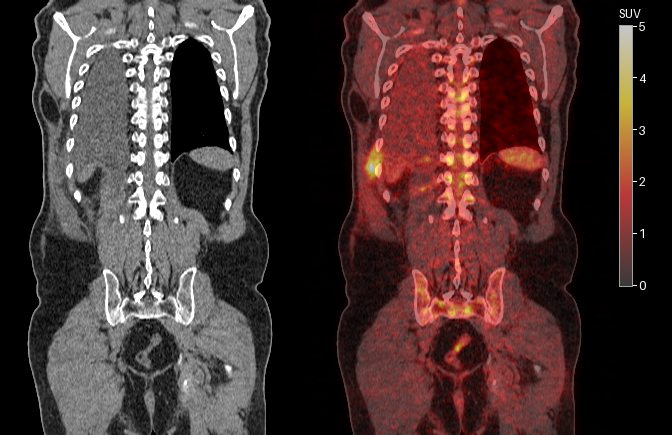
PET/CT with FDG, coronal reformat; left: CT; right: fused PET/CT.
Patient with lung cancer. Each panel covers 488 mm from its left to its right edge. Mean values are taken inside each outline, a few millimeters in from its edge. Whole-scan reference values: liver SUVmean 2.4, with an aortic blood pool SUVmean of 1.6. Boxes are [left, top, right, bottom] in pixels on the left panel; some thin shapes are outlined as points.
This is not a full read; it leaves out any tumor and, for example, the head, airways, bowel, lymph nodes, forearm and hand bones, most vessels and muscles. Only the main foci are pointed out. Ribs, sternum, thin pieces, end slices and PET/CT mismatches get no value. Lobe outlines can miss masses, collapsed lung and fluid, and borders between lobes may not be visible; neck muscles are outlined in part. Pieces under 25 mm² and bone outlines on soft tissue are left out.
The plane lies in the back part of the trunk.
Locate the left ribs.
At [185, 24, 191, 25] and [171, 36, 187, 46] and [194, 36, 212, 46] and [165, 52, 172, 61] and [211, 52, 219, 63] and [160, 67, 168, 78] and [216, 69, 224, 80] and [159, 81, 166, 93] and [220, 86, 226, 100] and [160, 97, 166, 106] and [224, 109, 229, 123] and [162, 112, 167, 123] and [162, 131, 167, 141] and [229, 137, 234, 149] and [164, 154, 168, 160] and [234, 169, 238, 179] and [162, 176, 168, 185] and [225, 199, 230, 209].
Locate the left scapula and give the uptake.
Outline 245,6 252,7 252,14 242,22 238,29 234,30 231,36 234,45 237,77 237,95 233,96 235,89 234,51 227,32 213,29 212,22 225,30 226,28 231,28; SUVmean about 1.1.
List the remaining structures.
Left gluteus maximus: [196, 302, 252, 434]; SUVmean about 0.7
Right gluteus maximus: [51, 298, 121, 434]; SUVmean about 0.7
Left ilium: [176, 266, 195, 323]; SUVmean about 1.9
Right ribs: [112, 39, 128, 48] and [87, 45, 103, 57] and [123, 52, 132, 63] and [80, 64, 88, 74] and [126, 67, 136, 76] and [74, 81, 83, 91] and [130, 82, 137, 93] and [72, 97, 80, 108] and [132, 97, 137, 108] and [131, 112, 137, 123] and [70, 114, 76, 128] and [132, 131, 137, 141] and [66, 139, 73, 151] and [131, 154, 135, 162] and [66, 163, 71, 175] and [127, 174, 133, 183] and [74, 189, 80, 200]
Sacrum: [119, 289, 177, 321]; SUVmean about 2.1
Liver: [77, 165, 93, 181]
Left gluteus medius: [194, 274, 214, 318]; SUVmean about 0.7
Vertebrae (parts of 17 levels): [148, 7, 153, 16] and [149, 21, 153, 29] and [147, 34, 153, 42] and [162, 36, 170, 46] and [131, 39, 137, 48] and [141, 45, 160, 55] and [132, 54, 146, 68] and [153, 56, 164, 65] and [138, 66, 142, 80] and [154, 67, 158, 80] and [138, 86, 145, 102] and [152, 86, 159, 100] and [152, 103, 160, 117] and [137, 105, 145, 117] and [154, 118, 160, 128] and [139, 120, 145, 128] and [139, 133, 144, 145] and [154, 135, 161, 145] and [137, 152, 144, 164] and [154, 152, 163, 164] and [135, 171, 142, 185] and [156, 172, 162, 183] and [127, 187, 146, 216] and [149, 189, 165, 216] and [133, 208, 138, 218] and [157, 210, 162, 220] and [120, 216, 122, 220] and [143, 219, 150, 235] and [145, 240, 149, 256] and [145, 257, 151, 273] and [145, 272, 150, 288]; SUVmean about 2.3
Left deep back muscles: [152, 214, 196, 290] and [154, 7, 172, 42]; SUVmean about 0.9
Left femur: [226, 366, 230, 372]
Right gluteus medius: [91, 276, 103, 308]; SUVmean about 0.8
Spleen: [190, 146, 231, 170]; SUVmean about 2.3, similar to the liver
Right deep back muscles: [98, 216, 144, 291] and [127, 9, 147, 46]; SUVmean about 1.0
Right scapula: outline 56,11 64,17 74,36 87,34 91,31 91,26 97,26 92,30 93,33 91,35 82,36 75,43 75,50 69,66 70,89 68,96 65,93 65,79 68,60 73,50 73,41 58,22 54,20; SUVmean about 1.2
Right ilium: [103, 268, 120, 325]; SUVmean about 2.0
Left upper lobe: [181, 39, 208, 55]
There is also increased uptake at [59, 161, 65, 171] (peak over SUV 5, where the scale ends).